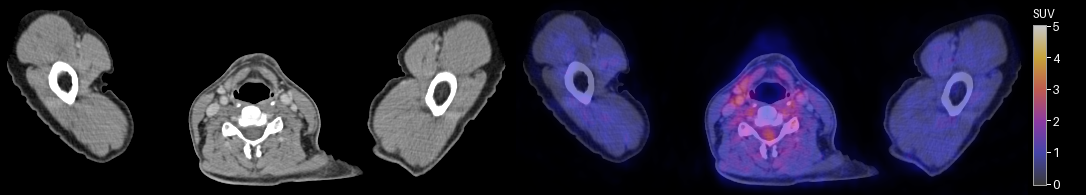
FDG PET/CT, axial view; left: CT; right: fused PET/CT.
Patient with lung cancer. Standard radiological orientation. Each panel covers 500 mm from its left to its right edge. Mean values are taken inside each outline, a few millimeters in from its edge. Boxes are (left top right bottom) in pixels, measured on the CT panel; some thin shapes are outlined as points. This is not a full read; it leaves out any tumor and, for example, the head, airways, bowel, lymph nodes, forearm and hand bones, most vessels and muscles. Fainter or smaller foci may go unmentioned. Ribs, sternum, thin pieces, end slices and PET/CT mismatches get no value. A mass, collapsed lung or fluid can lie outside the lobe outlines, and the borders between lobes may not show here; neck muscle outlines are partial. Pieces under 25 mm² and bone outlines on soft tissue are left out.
Middle of the neck.
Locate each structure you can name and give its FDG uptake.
Anatomy and uptake:
- Left humerus: (426 71 456 116); SUVmean 0.8
- Right humerus: (49 61 78 104); SUVmean 0.6
- Cervical vertebrae (parts of two levels): (241 107 259 124) and (257 116 265 124) and outline 277,118 280,118 280,121 282,122 282,127 280,128 279,131 271,132 270,134 266,135 262,140 254,144 251,143 248,144 249,143 248,141 244,140 237,134 231,135 223,134 223,124 224,122 228,122 229,124 233,125 236,128 237,131 242,135 244,139 247,139 248,141 256,141 257,139 263,137 264,130 268,127 268,125 274,119 and (244 144 250 157) and (257 147 260 155)